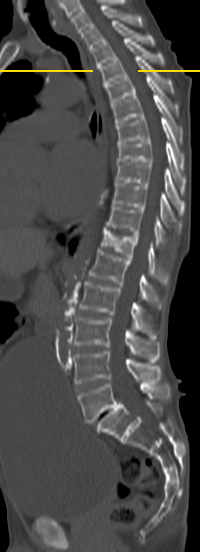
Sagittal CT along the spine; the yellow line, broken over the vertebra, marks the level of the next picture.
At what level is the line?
The slice is at T4.
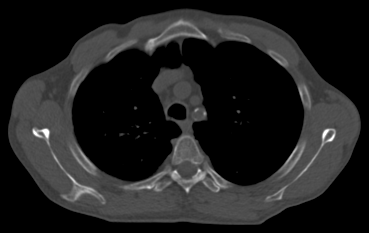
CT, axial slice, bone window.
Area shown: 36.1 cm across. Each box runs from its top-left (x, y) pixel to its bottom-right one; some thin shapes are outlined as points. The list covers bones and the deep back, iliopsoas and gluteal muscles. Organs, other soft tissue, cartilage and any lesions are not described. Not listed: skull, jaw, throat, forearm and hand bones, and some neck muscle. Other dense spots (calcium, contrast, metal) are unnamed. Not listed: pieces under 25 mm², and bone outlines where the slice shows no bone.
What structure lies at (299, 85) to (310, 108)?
Left 4th rib.
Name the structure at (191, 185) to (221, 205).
Left deep back muscles.
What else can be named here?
Left scapula: outline (326, 128) (335, 130) (334, 138) (323, 145) (295, 183) (285, 188) (281, 198) (266, 200) (268, 196) (293, 180) (306, 166) (319, 148) (322, 132)
Right scapula: outline (34, 127) (49, 130) (50, 147) (63, 168) (79, 183) (94, 188) (103, 196) (104, 202) (90, 194) (83, 194) (73, 201) (62, 196) (71, 189) (71, 180) (54, 159) (47, 143) (33, 134)
Right 2nd rib: (105, 40) to (135, 61)
Right 3rd rib: (68, 69) to (87, 98)
Right 5th rib: outline (169, 165) (171, 166) (170, 171) (164, 174) (153, 187) (149, 189) (146, 187) (125, 189) (124, 186) (152, 178)
Sternum: (150, 19) to (206, 47)
Left 3rd rib: (268, 51) to (287, 67)
Part of T5: (193, 170) to (218, 192) and (154, 182) to (169, 190) and (171, 170) to (180, 176)
Right 4th rib: outline (73, 143) (95, 166) (96, 175) (88, 172) (77, 161) (70, 147)
Right deep back muscles: (148, 185) to (181, 205)
Left 2nd rib: (228, 33) to (250, 42)
T4 vertebra: (171, 136) to (203, 164) and (171, 176) to (200, 192)
Left 5th rib: outline (301, 142) (304, 142) (303, 150) (297, 161) (289, 172) (277, 178) (279, 176) (276, 173) (277, 171) (281, 169) (294, 148) and (203, 162) to (230, 187)